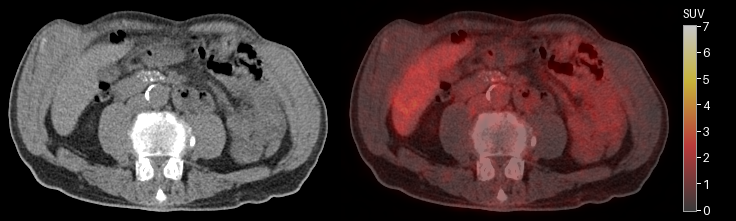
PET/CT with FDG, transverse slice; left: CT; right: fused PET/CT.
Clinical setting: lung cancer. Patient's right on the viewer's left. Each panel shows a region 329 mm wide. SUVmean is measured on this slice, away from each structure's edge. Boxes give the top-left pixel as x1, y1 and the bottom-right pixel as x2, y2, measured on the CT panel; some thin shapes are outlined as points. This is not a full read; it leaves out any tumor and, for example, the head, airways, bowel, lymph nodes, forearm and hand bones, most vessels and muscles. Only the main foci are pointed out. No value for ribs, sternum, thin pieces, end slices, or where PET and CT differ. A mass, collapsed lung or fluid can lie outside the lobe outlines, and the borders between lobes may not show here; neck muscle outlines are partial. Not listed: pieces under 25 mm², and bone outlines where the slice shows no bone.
Abdomen.
[{"structure": "gallbladder", "location": "x1=99 y1=63 x2=118 y2=79"}, {"structure": "liver", "location": "x1=51 y1=41 x2=132 y2=134", "uptake": "SUVmean 2.1"}, {"structure": "aorta", "location": "x1=145 y1=85 x2=167 y2=105", "uptake": "SUVmean 1.6, below the liver"}, {"structure": "inferior vena cava", "location": "x1=128 y1=95 x2=145 y2=110"}, {"structure": "left deep back muscles", "location": "x1=166 y1=172 x2=221 y2=202", "uptake": "SUVmean 0.6"}, {"structure": "right deep back muscles", "location": "x1=93 y1=172 x2=155 y2=204", "uptake": "SUVmean 0.6"}, {"structure": "left psoas", "location": "x1=188 y1=112 x2=222 y2=157", "uptake": "SUVmean 0.6"}, {"structure": "right psoas", "location": "x1=99 y1=103 x2=130 y2=159", "uptake": "SUVmean 0.7"}, {"structure": "vertebrae (parts of two levels)", "location": "x1=131 y1=112 x2=189 y2=179 and x1=191 y1=137 x2=195 y2=145 and x1=143 y1=165 x2=152 y2=179 and x1=163 y1=165 x2=175 y2=177 and x1=157 y1=191 x2=164 y2=199"}]